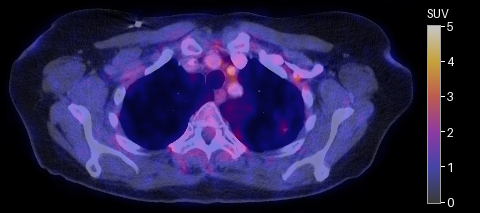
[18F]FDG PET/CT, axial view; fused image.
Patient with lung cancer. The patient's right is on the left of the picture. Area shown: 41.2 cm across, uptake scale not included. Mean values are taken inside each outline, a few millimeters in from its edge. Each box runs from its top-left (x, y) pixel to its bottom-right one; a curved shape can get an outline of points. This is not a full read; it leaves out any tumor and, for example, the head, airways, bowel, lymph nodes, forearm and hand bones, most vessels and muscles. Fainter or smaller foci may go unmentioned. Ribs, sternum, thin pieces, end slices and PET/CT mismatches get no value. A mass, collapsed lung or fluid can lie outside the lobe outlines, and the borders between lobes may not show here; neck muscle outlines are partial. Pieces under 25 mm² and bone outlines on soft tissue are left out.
The slice passes through the chest.
[{"structure": "left upper lobe", "location": "(221, 61) to (303, 149)", "uptake": "SUVmean about 0.8"}, {"structure": "right upper lobe", "location": "(120, 61) to (212, 148)", "uptake": "SUVmean about 0.6"}, {"structure": "left deep back muscles", "location": "(213, 150) to (240, 171)", "uptake": "SUVmean about 1.2"}, {"structure": "right deep back muscles", "location": "(173, 149) to (206, 172)", "uptake": "SUVmean about 1.3"}, {"structure": "left clavicle", "location": "(227, 32) to (250, 55)", "uptake": "SUVmean about 1.5"}, {"structure": "right clavicle", "location": "(181, 37) to (201, 55)", "uptake": "SUVmean about 1.5"}, {"structure": "left scapula", "location": "outline (348, 105) (353, 111) (338, 125) (324, 158) (328, 168) (326, 176) (316, 178) (313, 167) (303, 164) (284, 177) (295, 162) (315, 153) (325, 144) (334, 111)", "uptake": "SUVmean about 0.8"}, {"structure": "right scapula", "location": "outline (73, 102) (89, 111) (93, 136) (120, 152) (132, 165) (116, 154) (104, 153) (99, 158) (99, 173) (92, 175) (89, 172) (86, 164) (90, 148) (82, 124) (68, 108)", "uptake": "SUVmean about 0.9"}, {"structure": "vertebrae (parts of two levels)", "location": "(193, 101) to (224, 126) and outline (196, 129) (200, 129) (201, 139) (207, 146) (217, 130) (220, 130) (238, 155) (233, 157) (220, 146) (209, 155) (198, 146) (179, 152) (182, 144) (193, 137)", "uptake": "SUVmean about 1.7"}, {"structure": "right ribs", "location": "(145, 49) to (170, 74) and (114, 89) to (124, 105) and (110, 113) to (116, 126) and (169, 123) to (192, 150) and (116, 135) to (146, 154)"}, {"structure": "left ribs", "location": "(259, 52) to (286, 77) and (302, 90) to (312, 106) and (305, 116) to (313, 129) and (225, 125) to (245, 152) and (277, 140) to (303, 155)"}]